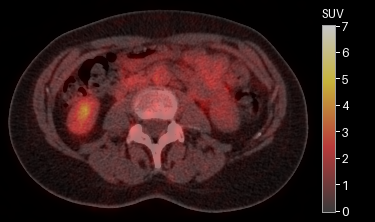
FDG PET/CT, axial view; PET fused with CT.
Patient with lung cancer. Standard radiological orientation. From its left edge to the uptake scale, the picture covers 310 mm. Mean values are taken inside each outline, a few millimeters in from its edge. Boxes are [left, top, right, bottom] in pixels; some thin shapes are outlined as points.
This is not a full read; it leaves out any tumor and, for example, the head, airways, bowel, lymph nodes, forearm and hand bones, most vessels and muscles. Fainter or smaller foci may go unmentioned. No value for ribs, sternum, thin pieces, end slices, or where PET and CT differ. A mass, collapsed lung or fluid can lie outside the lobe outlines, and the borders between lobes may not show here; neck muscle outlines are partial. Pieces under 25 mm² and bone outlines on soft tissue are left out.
Abdominal level.
| Structure | Location | Uptake |
|---|---|---|
| left kidney | [211, 109, 239, 131] | - |
| right kidney | [68, 98, 98, 132] | SUVmean 2.9 |
| aorta | [151, 65, 170, 84] | SUVmean 2.2 |
| left deep back muscles | [165, 139, 219, 181] | SUVmean 0.7 |
| right deep back muscles | [91, 144, 148, 181] | SUVmean 0.7 |
| left psoas | [180, 95, 208, 129] | SUVmean 1.1 |
| right psoas | [103, 96, 128, 129] | SUVmean 0.8 |
| vertebrae (parts of two levels) | [136, 90, 184, 141] and [126, 124, 141, 143] and outline 168,132 173,133 176,138 161,147 159,166 156,166 153,152 148,145 134,138 139,133 144,133 151,144 158,145 160,138 | - |